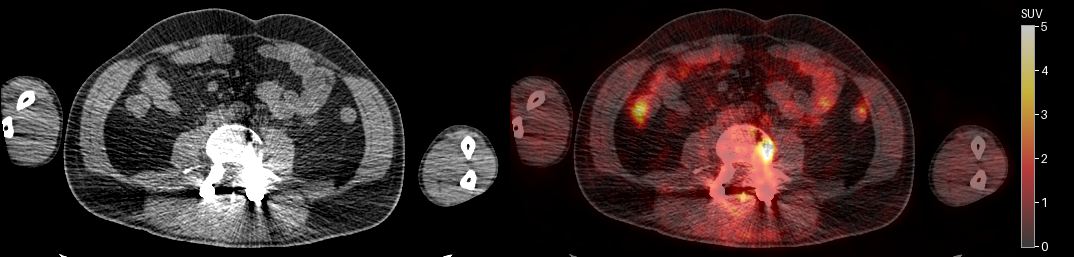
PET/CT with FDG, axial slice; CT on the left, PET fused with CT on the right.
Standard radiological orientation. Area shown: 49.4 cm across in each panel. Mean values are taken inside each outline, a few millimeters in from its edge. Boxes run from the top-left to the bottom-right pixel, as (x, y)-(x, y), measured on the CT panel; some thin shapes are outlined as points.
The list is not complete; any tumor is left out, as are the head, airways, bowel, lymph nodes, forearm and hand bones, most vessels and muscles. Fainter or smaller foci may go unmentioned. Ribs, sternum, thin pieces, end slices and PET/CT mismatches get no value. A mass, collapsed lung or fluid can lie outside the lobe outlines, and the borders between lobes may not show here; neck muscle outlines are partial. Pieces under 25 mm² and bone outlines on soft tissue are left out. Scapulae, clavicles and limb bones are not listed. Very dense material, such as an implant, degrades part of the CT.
Abdominal level.
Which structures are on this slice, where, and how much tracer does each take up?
[{"structure": "inferior vena cava", "location": "(208, 110)-(227, 121)"}, {"structure": "left deep back muscles", "location": "(235, 190)-(302, 236)", "uptake": "SUVmean about 0.9"}, {"structure": "right deep back muscles", "location": "(149, 194)-(228, 233)", "uptake": "SUVmean about 0.9"}, {"structure": "left psoas", "location": "(263, 128)-(293, 172)", "uptake": "SUVmean about 0.7"}, {"structure": "right psoas", "location": "(174, 128)-(207, 167)", "uptake": "SUVmean about 0.8"}, {"structure": "vertebra", "location": "(206, 126)-(280, 180)", "uptake": "SUVmean about 1.8 away from the focus"}]
Focal uptake in the spine, at (250, 141)-(262, 160): peak over SUV 5, where the scale ends.
There is increased uptake outside the named organs at (126, 108)-(131, 113) (peak SUV 4.5 in this picture).